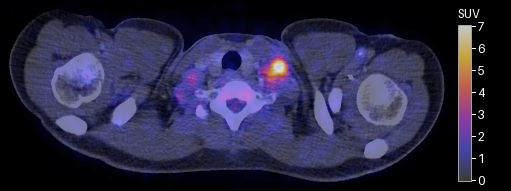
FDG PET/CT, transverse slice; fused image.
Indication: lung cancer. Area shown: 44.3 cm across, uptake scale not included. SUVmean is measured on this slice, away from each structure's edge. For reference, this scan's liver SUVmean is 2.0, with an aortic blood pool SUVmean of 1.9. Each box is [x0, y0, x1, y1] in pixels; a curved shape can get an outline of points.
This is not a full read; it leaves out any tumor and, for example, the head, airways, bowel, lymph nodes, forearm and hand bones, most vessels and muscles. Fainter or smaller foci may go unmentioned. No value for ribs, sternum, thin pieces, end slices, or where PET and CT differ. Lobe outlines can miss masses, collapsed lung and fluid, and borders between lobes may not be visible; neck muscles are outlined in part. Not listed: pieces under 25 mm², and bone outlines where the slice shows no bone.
Level of the thoracic inlet.
On this slice:
- Left lobe of the thyroid: [239, 50, 254, 75]; mean SUV 1.0, below the liver
- Right lobe of the thyroid: [209, 48, 230, 75]
- Left paraspinal muscles: [241, 117, 268, 147]; mean SUV 0.7
- Right paraspinal muscles: [198, 116, 227, 144]; mean SUV 0.8
- Left clavicle: [314, 91, 333, 133]; mean SUV 1.0
- Right clavicle: [111, 97, 136, 123]; mean SUV 0.9
- Left humerus: [357, 74, 406, 125]; mean SUV 0.5
- Right humerus: [52, 53, 103, 108]; mean SUV 0.9
- Left scapula: [365, 139, 388, 158] and [329, 90, 340, 113]; mean SUV 0.9
- Right scapula: [58, 114, 86, 134]; mean SUV 0.8
- Vertebrae (parts of two levels): outline 229,82 245,82 255,93 274,93 274,101 246,113 232,130 226,117 211,106 218,95 216,90 210,93 210,100 197,96 197,90 216,90 and [197, 105, 207, 116]; mean SUV 1.9
There is a focus of increased uptake in the lower neck, left of the midline (peak above the display maximum of SUV 7), at [261, 57, 288, 83].